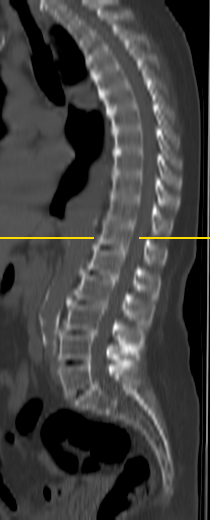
Sagittal CT along the spine; the yellow line, broken over the vertebra, marks the level of the next picture.
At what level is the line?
The line crosses the T12 vertebral body.
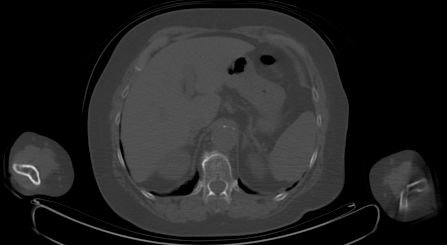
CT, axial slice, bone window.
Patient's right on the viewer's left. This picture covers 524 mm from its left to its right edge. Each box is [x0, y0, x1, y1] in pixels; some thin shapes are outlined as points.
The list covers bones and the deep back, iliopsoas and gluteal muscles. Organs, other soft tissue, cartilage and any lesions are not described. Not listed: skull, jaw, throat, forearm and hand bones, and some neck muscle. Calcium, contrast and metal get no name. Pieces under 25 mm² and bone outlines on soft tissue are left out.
Labeled structures:
T12 vertebra: [202, 151, 232, 202]
Left humerus: [400, 191, 407, 209] and [407, 180, 423, 187]
Right humerus: [12, 163, 40, 185]
Left deep back muscles: [225, 196, 269, 216]
Right deep back muscles: [159, 197, 213, 219]
Right ribs: [122, 86, 128, 97] and [115, 113, 119, 123] and [117, 149, 123, 166] and [191, 181, 202, 194] and [141, 190, 154, 199]
Left ribs: [312, 88, 318, 100] and [317, 115, 321, 125] and [310, 150, 317, 167] and [233, 180, 238, 189] and [273, 192, 286, 200]